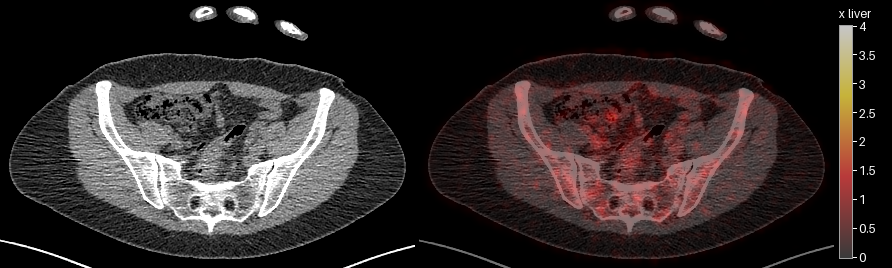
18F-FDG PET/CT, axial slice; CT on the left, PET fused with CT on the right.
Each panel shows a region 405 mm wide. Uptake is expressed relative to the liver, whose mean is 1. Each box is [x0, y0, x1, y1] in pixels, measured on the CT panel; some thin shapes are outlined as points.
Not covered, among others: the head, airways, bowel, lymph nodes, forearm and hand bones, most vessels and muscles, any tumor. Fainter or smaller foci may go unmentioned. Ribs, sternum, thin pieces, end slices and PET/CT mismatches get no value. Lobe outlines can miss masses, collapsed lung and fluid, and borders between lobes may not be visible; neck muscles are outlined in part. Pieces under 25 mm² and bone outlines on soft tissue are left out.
The slice passes through the pelvis.
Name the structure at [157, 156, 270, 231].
Sacrum, mean uptake 0.7 times the liver's.
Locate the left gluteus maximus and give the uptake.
Outline 339,176 341,183 338,188 321,202 285,222 256,228 288,199; mean uptake 0.2 times the liver's.
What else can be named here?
Right deep back muscles: [182, 219, 205, 232]
Right gluteus maximus: outline 77,167 84,167 111,186 132,193 143,203 164,213 175,226 166,228 151,222 97,194 80,180; mean uptake 0.2 times the liver's
Right iliac vein: [170, 135, 181, 146]
Right gluteus minimus: outline 88,95 93,95 95,98 96,120 112,151 97,140 89,125 86,111
Left ilium: outline 322,89 329,89 335,95 327,110 324,134 293,173 278,205 267,214 259,215 265,198 266,176 273,169 271,161 295,152 310,134 319,117; mean uptake 0.6 times the liver's
Right iliopsoas: [111, 104, 170, 151]; mean uptake 0.3 times the liver's
Right ilium: outline 100,81 110,82 108,111 122,140 134,150 158,156 155,161 162,208 156,208 143,198 133,173 100,129 96,94 96,84; mean uptake 0.6 times the liver's
Left gluteus minimus: outline 334,102 338,106 335,128 326,145 317,149 327,129 328,116
Right gluteus medius: outline 74,106 81,109 85,123 99,145 132,175 133,188 117,185 77,160 68,140 68,115; mean uptake 0.2 times the liver's
Left iliac vein: [250, 139, 264, 154]
Left iliopsoas: [259, 98, 319, 155]; mean uptake 0.2 times the liver's
Left deep back muscles: [219, 223, 239, 232]
Left gluteus medius: outline 345,106 355,112 356,118 352,161 341,171 323,175 290,194 288,189 297,173 330,143 340,110; mean uptake 0.2 times the liver's